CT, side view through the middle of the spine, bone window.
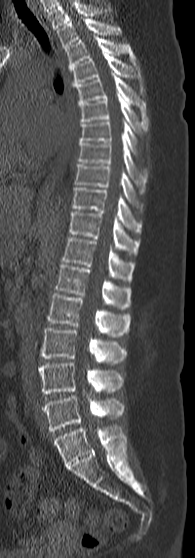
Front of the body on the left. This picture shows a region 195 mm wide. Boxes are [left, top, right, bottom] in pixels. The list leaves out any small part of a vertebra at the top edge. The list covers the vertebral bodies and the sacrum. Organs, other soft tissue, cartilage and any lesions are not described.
[{"structure": "C7", "location": "[43, 0, 55, 9] (only partly shown)"}, {"structure": "T1", "location": "[48, 10, 68, 26]"}, {"structure": "T2", "location": "[58, 25, 76, 46]"}, {"structure": "T3", "location": "[66, 44, 87, 64]"}, {"structure": "T4", "location": "[72, 61, 97, 81]"}, {"structure": "T5", "location": "[78, 82, 103, 102]"}, {"structure": "T6", "location": "[81, 101, 107, 121]"}, {"structure": "T7", "location": "[82, 124, 110, 141]"}, {"structure": "T8", "location": "[79, 143, 111, 163]"}, {"structure": "T9", "location": "[76, 166, 109, 187]"}, {"structure": "T10", "location": "[73, 188, 105, 210]"}, {"structure": "T11", "location": "[70, 213, 100, 236]"}, {"structure": "T12", "location": "[63, 239, 95, 264]"}, {"structure": "L1", "location": "[58, 265, 88, 294]"}, {"structure": "L2", "location": "[49, 298, 81, 325]"}, {"structure": "L3", "location": "[41, 328, 76, 357]"}, {"structure": "L4", "location": "[39, 363, 74, 393]"}, {"structure": "L5", "location": "[45, 399, 79, 429]"}, {"structure": "sacrum and coccyx", "location": "[55, 429, 151, 538]"}]